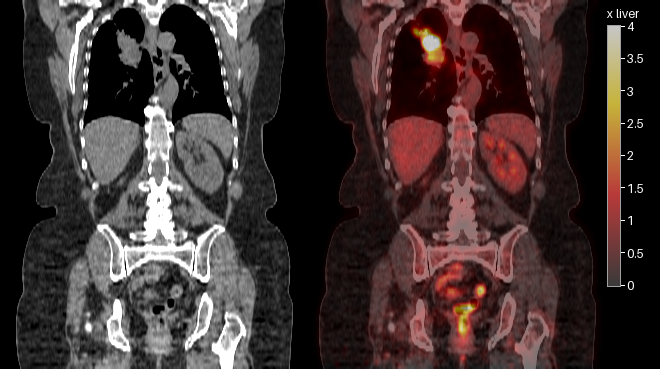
PET/CT with FDG, coronal view; left: CT; right: fused PET/CT.
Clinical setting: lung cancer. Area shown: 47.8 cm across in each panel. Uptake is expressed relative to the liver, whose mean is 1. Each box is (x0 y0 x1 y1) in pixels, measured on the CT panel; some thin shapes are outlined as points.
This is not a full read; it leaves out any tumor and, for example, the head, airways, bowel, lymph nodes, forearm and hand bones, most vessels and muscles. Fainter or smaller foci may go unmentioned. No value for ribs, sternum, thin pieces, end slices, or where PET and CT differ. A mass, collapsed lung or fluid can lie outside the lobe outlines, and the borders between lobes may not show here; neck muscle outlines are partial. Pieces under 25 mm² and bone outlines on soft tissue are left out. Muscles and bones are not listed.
The plane lies in the back part of the trunk.
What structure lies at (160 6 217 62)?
Left upper lobe, mean uptake 0.2 times the liver's.
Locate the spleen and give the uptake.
At (182 113 232 158); mean uptake 0.8 times the liver's.
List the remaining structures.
Left kidney: (176 131 223 193); mean uptake 1.1 times the liver's
Right lower lobe: (84 53 152 124); mean uptake 0.3 times the liver's
Left lower lobe: (172 56 231 124) and (170 63 175 71); mean uptake 0.3 times the liver's
Right upper lobe: (89 22 121 68) and (114 9 143 37); mean uptake 0.2 times the liver's
Right kidney: (119 178 122 183)
Aorta: (162 75 178 108) and (159 31 175 49); mean uptake 0.7 times the liver's
Liver: (85 116 138 183); mean uptake on this slice 1.1 times the whole liver's mean
Pulmonary artery: (174 56 188 68)
There is a focus of increased uptake in the right lung field, in or next to the right upper lobe (peak above 4 times the liver's mean, the top of the scale), at (109 28 143 62). Focal uptake in the chest, near the midline, at (152 63 156 68): peak uptake 1.5 times the liver's mean.
Further areas of uptake in the abdomen or pelvis: (151 303 171 330) and (174 285 181 293); brightest of these: peak uptake 3.9 times the liver's mean.